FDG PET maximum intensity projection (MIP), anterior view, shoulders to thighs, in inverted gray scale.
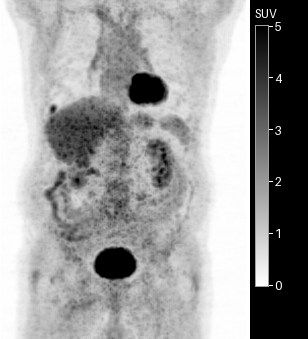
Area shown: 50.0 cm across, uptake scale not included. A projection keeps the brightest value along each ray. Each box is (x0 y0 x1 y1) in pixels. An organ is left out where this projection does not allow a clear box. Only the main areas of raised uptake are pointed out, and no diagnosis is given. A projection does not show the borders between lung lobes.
Visible uptake, head to foot:
- Heart: (95 64 169 113); peak above SUV 5, the top of the scale
- Liver: (44 100 125 165); projected value about SUV 3.4
- Spleen: (150 113 192 149); projected value about SUV 2.0
- Left kidney: (143 134 176 198); peak above SUV 5, the top of the scale
- Right kidney: (57 136 99 198); peak above SUV 5, the top of the scale
- Urinary bladder: (93 247 136 285); peak above SUV 5, the top of the scale